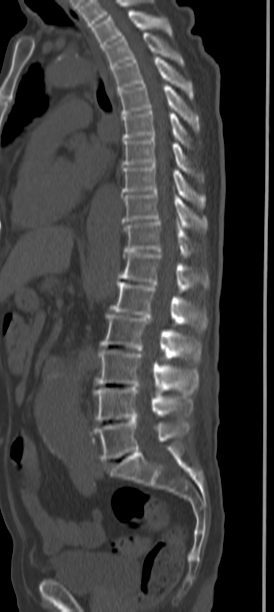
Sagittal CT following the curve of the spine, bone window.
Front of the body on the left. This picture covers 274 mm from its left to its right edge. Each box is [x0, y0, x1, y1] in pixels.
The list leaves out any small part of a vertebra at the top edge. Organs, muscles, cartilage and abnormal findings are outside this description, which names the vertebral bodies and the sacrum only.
Vertebral bodies, top to bottom:
T2: [81, 1, 104, 23] (cut by the top edge)
T3: [95, 20, 117, 43]
T4: [105, 40, 131, 64]
T5: [113, 63, 141, 86]
T6: [120, 88, 147, 112]
T7: [125, 114, 152, 137]
T8: [126, 141, 154, 164]
T9: [125, 168, 155, 191]
T10: [126, 195, 157, 218]
T11: [128, 222, 160, 250]
T12: [123, 255, 158, 281]
L1: [117, 282, 152, 314]
L2: [105, 315, 144, 347]
L3: [102, 351, 140, 383]
L4: [98, 387, 135, 419]
L5: [100, 423, 137, 458]
Sacrum and coccyx: [109, 444, 206, 599]